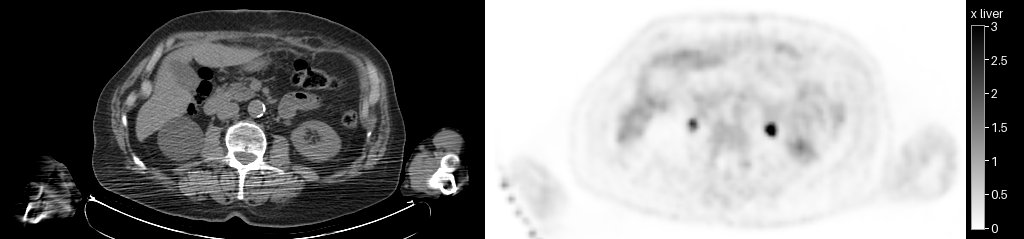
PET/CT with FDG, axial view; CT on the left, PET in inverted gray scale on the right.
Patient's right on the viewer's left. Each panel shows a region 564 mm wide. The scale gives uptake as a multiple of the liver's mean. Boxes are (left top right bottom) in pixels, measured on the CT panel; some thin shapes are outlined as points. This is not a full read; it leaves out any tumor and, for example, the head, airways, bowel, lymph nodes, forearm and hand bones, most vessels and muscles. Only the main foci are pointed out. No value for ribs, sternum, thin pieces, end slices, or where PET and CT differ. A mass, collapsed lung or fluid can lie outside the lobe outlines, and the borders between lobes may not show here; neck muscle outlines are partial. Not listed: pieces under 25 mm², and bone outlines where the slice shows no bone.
The slice passes through the abdomen.
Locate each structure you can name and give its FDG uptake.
[{"structure": "gallbladder", "location": "(170 60 199 91)", "uptake": "mean uptake 0.4 times the liver's"}, {"structure": "left kidney", "location": "(291 120 341 160)"}, {"structure": "right kidney", "location": "(159 121 195 147)"}, {"structure": "liver", "location": "outline 207,42 228,47 252,48 258,50 259,54 241,64 223,67 206,67 198,64 194,58 187,63 178,59 171,60 170,72 179,86 191,94 191,100 181,115 169,119 162,127 139,141 136,134 138,111 154,92 157,71 165,57 179,48", "uptake": "here 0.8 times the whole liver's mean"}, {"structure": "pancreas", "location": "(219 82 254 100)", "uptake": "mean uptake 0.6 times the liver's"}, {"structure": "stomach", "location": "(242 55 270 72)"}, {"structure": "aorta", "location": "(247 100 264 116)", "uptake": "mean uptake 0.7 times the liver's"}, {"structure": "inferior vena cava", "location": "(216 102 238 118)", "uptake": "mean uptake 0.6 times the liver's"}, {"structure": "left deep back muscles", "location": "(246 174 298 205)", "uptake": "mean uptake 0.3 times the liver's"}, {"structure": "right deep back muscles", "location": "(182 166 236 202)", "uptake": "mean uptake 0.3 times the liver's"}, {"structure": "left psoas", "location": "(269 136 287 164)", "uptake": "mean uptake 0.2 times the liver's"}, {"structure": "right psoas", "location": "(202 127 220 156)", "uptake": "mean uptake 0.2 times the liver's"}, {"structure": "vertebra", "location": "outline 241,122 254,125 262,131 265,147 261,159 267,166 282,172 272,169 247,170 242,182 242,197 239,198 240,174 235,167 223,160 229,152 226,144 227,132", "uptake": "mean uptake 0.7 times the liver's"}, {"structure": "right rib", "location": "(134 157 143 167)"}]
On PET there is increased uptake at (281 124 290 135), in or next to the left kidney (peak above 3 times the liver's mean, the top of the scale).
Further areas of uptake in the abdomen or pelvis: (205 122 209 125); peak uptake 2.4 times the liver's mean.